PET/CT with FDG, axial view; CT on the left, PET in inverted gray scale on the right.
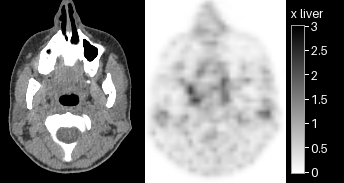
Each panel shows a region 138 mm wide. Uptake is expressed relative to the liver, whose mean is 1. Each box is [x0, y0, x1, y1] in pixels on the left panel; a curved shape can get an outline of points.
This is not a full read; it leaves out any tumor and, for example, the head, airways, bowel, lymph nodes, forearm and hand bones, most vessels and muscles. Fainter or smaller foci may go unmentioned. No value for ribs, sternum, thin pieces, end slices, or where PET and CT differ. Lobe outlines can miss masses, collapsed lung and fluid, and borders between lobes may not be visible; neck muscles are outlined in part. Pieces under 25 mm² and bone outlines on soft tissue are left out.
Level of the upper cervical spine.
| Structure | Location | Uptake |
|---|---|---|
| cervical vertebrae (parts of two levels) | [46, 113, 82, 134] and [83, 116, 90, 127] and [62, 144, 75, 160] | mean uptake 0.7 times the liver's |
A focus of increased uptake lies at the level of the upper neck, right of the midline, in front of the spine, at [42, 84, 57, 104]; peak uptake 2.2 times the liver's mean. Focal uptake at the level of the upper neck, near the midline, in front of the spine, at [75, 77, 83, 101]: peak uptake 1.8 times the liver's mean. Focal uptake at the level of the upper neck, far left of the midline, at [114, 110, 124, 117]: peak uptake 1.8 times the liver's mean.